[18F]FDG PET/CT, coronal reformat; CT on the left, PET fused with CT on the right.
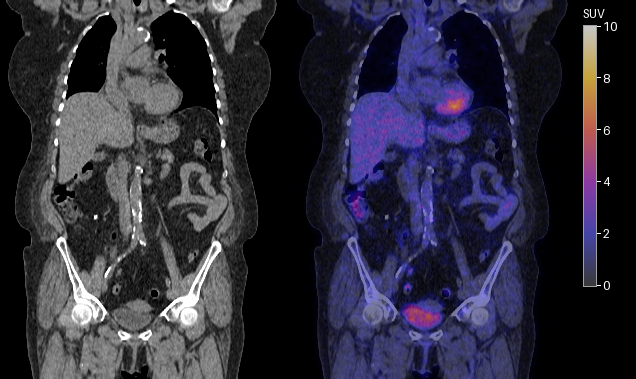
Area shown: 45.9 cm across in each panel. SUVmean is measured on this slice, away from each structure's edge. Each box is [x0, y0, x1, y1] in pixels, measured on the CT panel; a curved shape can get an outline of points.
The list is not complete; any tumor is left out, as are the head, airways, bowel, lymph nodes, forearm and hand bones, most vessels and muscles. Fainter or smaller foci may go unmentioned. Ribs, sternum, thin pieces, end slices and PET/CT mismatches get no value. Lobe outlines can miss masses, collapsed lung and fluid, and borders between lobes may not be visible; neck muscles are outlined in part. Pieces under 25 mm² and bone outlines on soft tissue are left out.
The plane lies in the middle of the trunk.
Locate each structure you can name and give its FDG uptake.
| Structure | Location | Uptake |
|---|---|---|
| urinary bladder | [112, 308, 150, 329] | peak SUV 6.1 in this picture |
| gallbladder | [93, 156, 97, 160] | - |
| liver | [58, 92, 133, 183] | SUVmean about 2.4 |
| left lower lobe | [179, 79, 216, 115] | SUVmean about 0.4, well below the liver |
| right middle lobe | [67, 73, 104, 95] | SUVmean about 0.4, well below the liver |
| left upper lobe | [151, 11, 211, 87] | SUVmean about 0.4, well below the liver |
| right upper lobe | [67, 17, 115, 82] | SUVmean about 0.4, well below the liver |
| pancreas | [161, 150, 172, 162] | SUVmean about 1.2, below the liver |
| stomach | [143, 120, 178, 143] | SUVmean about 2.2, similar to the liver |
| left thyroid lobe | [138, 0, 146, 12] | - |
| right thyroid lobe | [125, 0, 135, 8] | - |
| myocardium | outline 157,81 168,81 174,84 179,92 179,100 175,108 170,112 148,113 143,110 143,107 149,107 150,109 165,107 172,98 167,89 154,85 | SUVmean about 3.3, above the liver |
| left atrium | [125, 77, 152, 104] | SUVmean about 1.7, below the liver |
| right atrium | [105, 79, 127, 106] | SUVmean about 1.8, below the liver |
| left ventricle | [145, 86, 171, 108] | SUVmean about 3.5, above the liver |
| aorta | [129, 169, 141, 228] and [120, 32, 148, 57] and [121, 69, 127, 76] | SUVmean about 1.7, below the liver |
| left common iliac artery | [138, 231, 146, 245] | - |
| left iliac artery | [165, 280, 170, 288] | - |
| right common iliac artery | [128, 233, 137, 250] | - |
| right iliac artery | [103, 265, 113, 280] | - |
| left external iliac or femoral vein | [166, 289, 171, 299] | - |
| right iliac vein | [101, 281, 107, 294] | - |
| inferior vena cava | [118, 161, 130, 230] and [118, 105, 130, 125] | SUVmean about 1.5, below the liver |
| portal and splenic vein | [96, 141, 104, 143] and [156, 154, 160, 158] | - |
| pulmonary artery | [126, 47, 149, 67] | SUVmean about 1.7, below the liver |
| left gluteus medius | [213, 255, 229, 309] | SUVmean about 1.1 |
| right gluteus medius | [37, 253, 57, 316] | SUVmean about 1.0 |
| left gluteus minimus | [202, 265, 215, 312] | SUVmean about 0.9 |
| right gluteus minimus | [57, 255, 68, 303] | SUVmean about 1.0 |
| left iliopsoas | outline 164,246 170,251 181,278 184,278 195,269 206,250 208,250 204,265 188,287 186,294 176,295 175,297 171,294 172,280 and [186, 319, 204, 339] | SUVmean about 1.0 |
| right iliopsoas | [70, 255, 103, 295] and [67, 325, 80, 339] | SUVmean about 1.1 |
| left ilium and acetabulum | outline 214,240 219,242 220,250 213,257 199,287 197,301 186,303 179,311 177,318 173,320 167,320 164,316 160,316 160,313 175,298 188,294 195,278 198,277 207,260 | SUVmean about 1.5 |
| left pubic bone | [139, 328, 150, 340] | - |
| right ilium and acetabulum | outline 60,236 63,236 67,256 85,292 94,296 106,311 106,316 102,320 95,320 92,313 84,305 76,303 67,265 56,245 | SUVmean about 1.4 |
| right pubic bone | [118, 330, 130, 339] | - |
| left clavicle | [167, 0, 174, 3] | - |
| left femur | [180, 306, 196, 325] | SUVmean about 0.9 |
| right femur | [71, 304, 91, 325] | SUVmean about 0.8 |
| left humerus | [213, 0, 231, 10] | SUVmean about 0.8 |
| right ribs | [95, 13, 108, 20] and [83, 26, 91, 35] and [73, 45, 77, 52] and [68, 60, 71, 67] and [65, 77, 66, 83] and [63, 92, 66, 98] and [59, 103, 62, 110] and [56, 118, 59, 125] and [54, 139, 57, 145] and [51, 167, 54, 172] | - |
| left ribs | [173, 9, 186, 16] and [192, 21, 199, 27] and [205, 39, 207, 44] and [208, 54, 212, 61] and [212, 68, 215, 74] and [214, 84, 217, 91] and [216, 101, 219, 108] and [219, 118, 221, 125] and [222, 141, 223, 147] and [222, 171, 226, 177] | - |